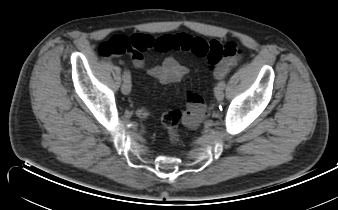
Axial CT, soft-tissue window.
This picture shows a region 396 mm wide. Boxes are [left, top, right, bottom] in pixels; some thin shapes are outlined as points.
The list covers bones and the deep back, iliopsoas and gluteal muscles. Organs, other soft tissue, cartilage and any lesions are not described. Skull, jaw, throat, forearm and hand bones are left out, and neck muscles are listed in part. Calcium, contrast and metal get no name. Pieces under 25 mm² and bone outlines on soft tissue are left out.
Pelvis.
Anatomy:
Left ilium: [226, 66, 274, 133] and [214, 144, 221, 157]
Right ilium: outline 75,52 82,54 93,76 113,94 117,121 126,142 123,149 116,147 111,133 76,91 71,62 71,56
Sacrum: outline 128,138 138,156 150,166 158,157 175,158 182,165 191,164 207,150 211,154 211,160 200,170 185,171 173,179 162,177 143,166 129,165 124,154
Left deep back muscles: [181, 176, 190, 183]
Left gluteus maximus: [202, 137, 298, 183]
Right gluteus maximus: [42, 123, 132, 182]
Left gluteus medius: [243, 70, 312, 139]
Right gluteus medius: [32, 54, 93, 130]
Left gluteus minimus: outline 283,65 287,68 287,77 282,100 265,118 254,123 272,100 277,72
Right gluteus minimus: outline 60,50 67,54 73,85 87,112 73,101 65,89 57,55
Left iliopsoas: outline 262,49 273,54 272,59 260,67 243,91 233,96 228,95 225,90 227,80
Right iliopsoas: outline 80,38 88,43 101,60 119,70 120,80 116,87 107,87 94,75 86,58 76,46 75,41